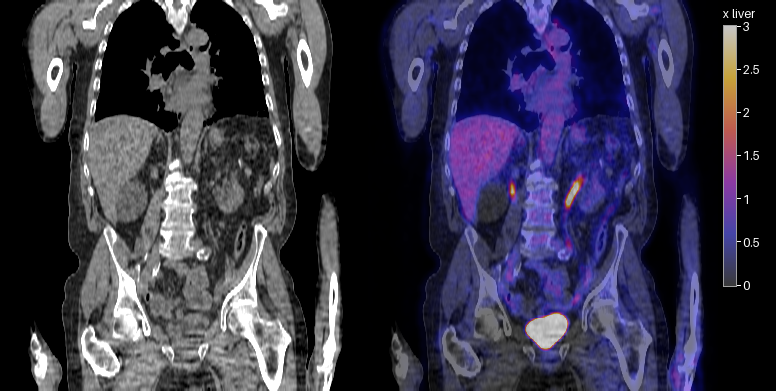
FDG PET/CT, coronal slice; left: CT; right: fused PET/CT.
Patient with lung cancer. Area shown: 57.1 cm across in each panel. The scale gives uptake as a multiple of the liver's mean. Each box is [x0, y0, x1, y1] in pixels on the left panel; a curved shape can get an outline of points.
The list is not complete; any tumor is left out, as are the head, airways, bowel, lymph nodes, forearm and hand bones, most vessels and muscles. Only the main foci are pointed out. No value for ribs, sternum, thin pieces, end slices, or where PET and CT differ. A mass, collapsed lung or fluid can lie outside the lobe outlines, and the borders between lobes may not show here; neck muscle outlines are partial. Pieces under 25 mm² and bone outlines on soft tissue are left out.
The plane lies in the middle of the trunk.
| Structure | Location | Uptake |
|---|---|---|
| left adrenal gland | [204, 138, 207, 149] | - |
| right adrenal gland | [157, 131, 163, 143] | - |
| urinary bladder | [167, 316, 207, 331] | peak above 3 times the liver's mean, the top of the scale |
| left kidney | [215, 175, 243, 212] and [211, 156, 216, 162] | - |
| right kidney | [121, 185, 142, 218] | - |
| liver | [89, 116, 156, 221] | mean uptake on this slice 1.1 times the whole liver's mean |
| left lower lobe | outline 214,94 216,94 219,100 221,109 250,109 250,112 255,113 255,115 250,115 249,112 234,112 233,115 221,115 220,118 213,118 211,121 213,116 216,116 219,112 217,106 214,105 217,102 | - |
| right lower lobe | [96, 91, 176, 130] | mean uptake 0.3 times the liver's |
| right middle lobe | [127, 88, 153, 99] and [98, 94, 101, 99] and [105, 94, 109, 96] | - |
| left upper lobe | [192, 0, 264, 112] | mean uptake 0.3 times the liver's |
| right upper lobe | [100, 0, 177, 96] | mean uptake 0.2 times the liver's |
| stomach | [211, 128, 223, 143] | - |
| left atrium | [173, 81, 204, 105] | mean uptake 0.8 times the liver's |
| aorta | [180, 106, 203, 159] and [188, 31, 207, 46] | mean uptake 0.8 times the liver's |
| left iliac artery | [197, 247, 210, 259] and [225, 269, 230, 281] | - |
| right iliac artery | [138, 266, 142, 281] and [145, 253, 150, 259] | - |
| left iliac vein | [189, 238, 202, 249] and [222, 282, 227, 293] | - |
| right iliac vein | outline 154,244 159,244 157,259 153,268 148,272 145,293 140,293 139,285 143,281 143,272 151,259 151,250 | - |
| pulmonary artery | [196, 56, 209, 65] and [154, 81, 164, 87] | mean uptake 0.8 times the liver's |
| left gluteus medius | [263, 241, 287, 312] | mean uptake 0.3 times the liver's |
| right gluteus medius | [81, 238, 108, 327] | mean uptake 0.2 times the liver's |
| left gluteus minimus | [256, 263, 273, 315] | mean uptake 0.4 times the liver's |
| right gluteus minimus | [99, 266, 118, 324] | mean uptake 0.3 times the liver's |
| left iliopsoas | outline 252,238 254,238 255,252 251,265 248,266 246,274 243,275 239,284 236,284 232,290 225,290 225,275 227,274 228,266 232,266 233,269 240,268 247,255 | mean uptake 0.4 times the liver's |
| right iliopsoas | outline 157,191 159,194 160,218 156,234 148,252 145,255 139,255 138,259 130,260 129,265 136,272 135,277 131,277 121,268 116,255 115,244 117,241 123,241 127,249 131,253 133,252 150,200 | mean uptake 0.2 times the liver's |
| left ilium and acetabulum | outline 255,225 262,225 266,231 255,272 254,290 257,306 241,306 235,312 228,312 225,316 224,331 222,331 220,322 224,300 230,291 233,291 234,288 241,284 254,259 256,252 | mean uptake 0.4 times the liver's |
| left inferior pubic (ischiopubic) ramus | [198, 344, 207, 359] | - |
| right ilium and acetabulum | outline 107,225 112,228 115,235 113,244 115,259 120,268 134,282 139,306 149,325 149,334 143,334 140,321 137,321 136,324 135,321 129,321 128,318 116,318 114,315 119,293 119,275 103,234 | mean uptake 0.2 times the liver's |
| right inferior pubic (ischiopubic) ramus | [162, 347, 173, 362] | - |
| right acetabulum | [135, 328, 140, 337] | - |
| sacrum | [166, 253, 169, 255] | - |
| left femur | [229, 303, 289, 390] | mean uptake 0.2 times the liver's |
| right femur | [81, 328, 119, 377] and [113, 313, 137, 340] | mean uptake 0.1 times the liver's |
| left humerus | [297, 41, 311, 87] | mean uptake 0.3 times the liver's |
| right humerus | [47, 59, 62, 90] | mean uptake 0.3 times the liver's |
| left scapula | [255, 0, 287, 18] | mean uptake 0.5 times the liver's |
| right scapula | outline 102,0 112,0 112,2 107,2 106,5 104,5 103,8 100,8 99,12 96,13 95,27 83,27 83,22 89,22 90,19 94,18 95,13 97,12 97,6 102,2 | - |
| vertebrae (parts of six levels) | [165, 0, 188, 21] and [172, 22, 185, 30] and [170, 172, 183, 180] and [166, 188, 191, 202] and [163, 206, 192, 227] and [162, 231, 191, 249] | mean uptake 0.8 times the liver's |
| right ribs | [156, 0, 164, 8] and [119, 3, 129, 12] and [105, 22, 112, 33] and [99, 41, 105, 52] and [96, 59, 101, 68] and [94, 78, 99, 90] and [91, 100, 95, 115] and [84, 131, 87, 149] and [84, 166, 88, 177] | - |
| left ribs | [224, 0, 232, 5] and [189, 0, 194, 8] and [243, 16, 251, 27] and [254, 38, 261, 46] and [259, 56, 265, 65] and [263, 75, 268, 83] and [266, 94, 272, 108] and [274, 125, 280, 143] and [274, 163, 278, 174] | - |
Increased uptake in or close to the urinary bladder lies at [165, 313, 206, 349]; peak above 3 times the liver's mean, the top of the scale. On PET there is increased uptake at [205, 181, 218, 205], in or next to the left kidney (peak above 3 times the liver's mean, the top of the scale).
Further areas of uptake in the abdomen or pelvis: [149, 185, 153, 193]; peak above 3 times the liver's mean, the top of the scale.